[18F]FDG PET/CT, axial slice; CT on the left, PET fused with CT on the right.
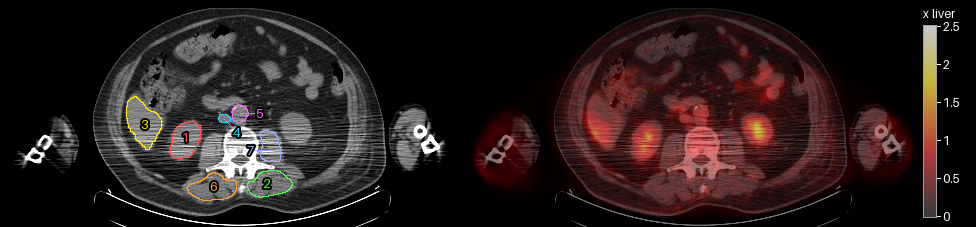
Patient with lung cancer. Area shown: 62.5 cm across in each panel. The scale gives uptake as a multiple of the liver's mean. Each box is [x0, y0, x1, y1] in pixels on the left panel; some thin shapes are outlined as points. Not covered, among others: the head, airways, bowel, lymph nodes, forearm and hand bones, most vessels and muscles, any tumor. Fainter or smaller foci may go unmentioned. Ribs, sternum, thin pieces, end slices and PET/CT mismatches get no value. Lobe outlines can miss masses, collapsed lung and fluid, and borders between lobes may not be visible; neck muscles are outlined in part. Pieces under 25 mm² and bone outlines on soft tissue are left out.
The slice passes through the abdomen.
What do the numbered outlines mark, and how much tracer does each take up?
1: right kidney
2: left deep back muscles, mean uptake 0.3 times the liver's
3: liver
4: inferior vena cava
5: aorta, mean uptake 0.8 times the liver's
6: right deep back muscles, mean uptake 0.3 times the liver's
7: left psoas, mean uptake 0.4 times the liver's
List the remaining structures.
Left kidney: [280, 112, 310, 143]; mean uptake 1.2 times the liver's
Right psoas: [200, 134, 221, 166]; mean uptake 0.3 times the liver's
Vertebra: outline 237,127 245,128 247,132 255,135 257,141 255,160 273,168 258,168 252,178 249,177 248,169 244,166 240,173 237,167 233,167 229,177 226,177 221,168 206,170 222,161 225,155 225,135; mean uptake 0.8 times the liver's